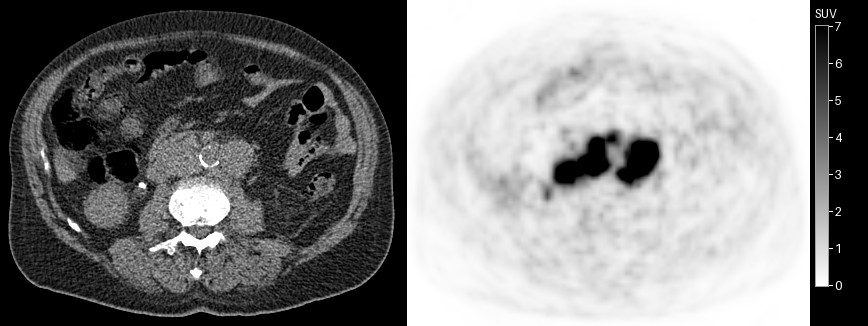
[18F]FDG PET/CT, transverse slice; CT on the left, PET in inverted gray scale on the right.
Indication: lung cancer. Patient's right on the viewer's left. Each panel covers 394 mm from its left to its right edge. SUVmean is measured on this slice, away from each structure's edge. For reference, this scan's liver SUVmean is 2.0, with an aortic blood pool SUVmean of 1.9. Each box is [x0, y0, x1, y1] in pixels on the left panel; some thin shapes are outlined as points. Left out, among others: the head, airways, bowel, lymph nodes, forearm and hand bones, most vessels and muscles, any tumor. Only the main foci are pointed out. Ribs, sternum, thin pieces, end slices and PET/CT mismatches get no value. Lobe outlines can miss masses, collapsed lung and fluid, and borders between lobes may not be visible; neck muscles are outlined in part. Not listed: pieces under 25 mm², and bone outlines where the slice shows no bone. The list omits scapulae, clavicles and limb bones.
Abdominal level.
Right kidney at [85, 185, 127, 225]. The aorta is at [199, 146, 224, 169]. Left deep back muscles, [206, 248, 276, 290], SUVmean about 0.8. Right deep back muscles, [118, 251, 193, 290], SUVmean about 0.9. The left psoas is at [231, 190, 261, 233], SUVmean about 0.9. The right psoas is at [139, 191, 167, 236], SUVmean about 0.9. Vertebrae (parts of two levels) [169, 188, 229, 224] and outline 181,233 198,241 215,233 222,237 214,246 207,244 199,250 180,240 174,244 171,254 168,247 150,250 177,238 and [190, 270, 200, 277]: SUVmean about 1.3. The right rib is at [68, 217, 79, 230].
There is also increased uptake at [145, 131, 213, 186] and [208, 137, 253, 186] (highest among them: peak over SUV 7, where the scale ends), outside the named organs. Uptake is also increased at [138, 189, 142, 198] (peak SUV 5.1 in this picture).